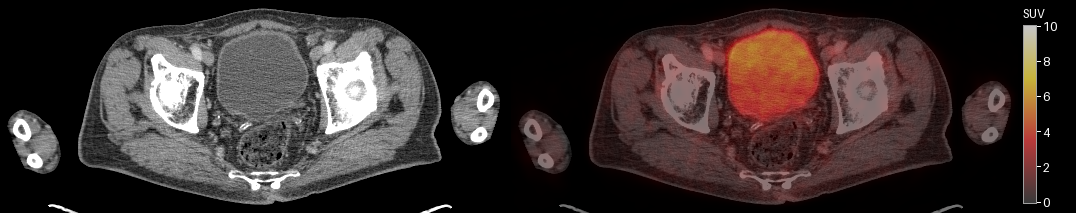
PET/CT with FDG, axial slice; CT on the left, PET fused with CT on the right.
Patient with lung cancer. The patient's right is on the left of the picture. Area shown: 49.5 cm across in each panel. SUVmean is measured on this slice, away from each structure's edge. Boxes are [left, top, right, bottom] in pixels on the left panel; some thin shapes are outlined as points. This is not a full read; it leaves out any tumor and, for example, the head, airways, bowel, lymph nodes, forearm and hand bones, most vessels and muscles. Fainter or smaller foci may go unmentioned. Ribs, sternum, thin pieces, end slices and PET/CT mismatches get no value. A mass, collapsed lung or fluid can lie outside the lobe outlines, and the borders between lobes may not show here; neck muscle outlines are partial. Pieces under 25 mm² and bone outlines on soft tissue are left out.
Pelvis.
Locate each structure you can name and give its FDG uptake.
[{"structure": "urinary bladder", "location": "[217, 31, 307, 116]", "uptake": "peak SUV 5.9 in this picture"}, {"structure": "left external iliac or femoral artery", "location": "[324, 40, 334, 51]"}, {"structure": "right external iliac artery", "location": "[192, 46, 200, 57]"}, {"structure": "left external iliac or femoral vein", "location": "[310, 46, 323, 59]"}, {"structure": "right external iliac or femoral vein", "location": "[203, 51, 212, 64]"}, {"structure": "left gluteus maximus", "location": "[304, 120, 414, 181]", "uptake": "SUVmean 0.7"}, {"structure": "right gluteus maximus", "location": "[113, 129, 229, 184]", "uptake": "SUVmean 0.7"}, {"structure": "left gluteus medius", "location": "[386, 58, 417, 124]", "uptake": "SUVmean 0.7"}, {"structure": "right gluteus medius", "location": "[101, 66, 140, 131]", "uptake": "SUVmean 0.8"}, {"structure": "left gluteus minimus", "location": "[373, 52, 400, 116]", "uptake": "SUVmean 1.0"}, {"structure": "right gluteus minimus", "location": "outline 129,62 134,63 138,87 148,95 161,122 142,113 130,97 124,84 124,69", "uptake": "SUVmean 0.9"}, {"structure": "left iliopsoas", "location": "[329, 32, 375, 61]", "uptake": "SUVmean 1.1"}, {"structure": "right iliopsoas", "location": "[144, 38, 195, 68]", "uptake": "SUVmean 0.9"}, {"structure": "left ilium and acetabulum", "location": "[316, 52, 375, 133]", "uptake": "SUVmean 0.7"}, {"structure": "right ilium and acetabulum", "location": "[150, 54, 203, 133]", "uptake": "SUVmean 0.8"}, {"structure": "sacrum", "location": "[229, 171, 298, 190]", "uptake": "SUVmean 0.8"}, {"structure": "left femur", "location": "[351, 85, 359, 95]"}]